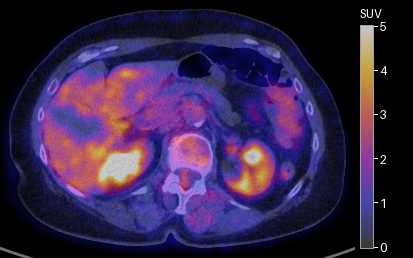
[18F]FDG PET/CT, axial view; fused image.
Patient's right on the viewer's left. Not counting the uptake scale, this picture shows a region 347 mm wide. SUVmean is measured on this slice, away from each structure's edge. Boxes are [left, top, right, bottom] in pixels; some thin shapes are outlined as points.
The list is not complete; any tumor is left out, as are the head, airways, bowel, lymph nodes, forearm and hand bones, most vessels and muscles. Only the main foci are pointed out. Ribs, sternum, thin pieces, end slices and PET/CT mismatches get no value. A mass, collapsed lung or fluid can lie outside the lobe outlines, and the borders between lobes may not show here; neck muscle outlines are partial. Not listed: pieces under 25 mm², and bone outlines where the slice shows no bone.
The slice passes through the abdomen.
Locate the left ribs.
At [294, 79, 301, 91] and [307, 103, 312, 114] and [313, 134, 318, 150] and [288, 181, 301, 197] and [229, 201, 247, 209].
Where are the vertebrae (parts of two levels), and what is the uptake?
At [169, 134, 212, 176] and [163, 173, 177, 190] and [195, 178, 205, 192] and outline 172,184 176,184 184,191 194,187 200,190 199,193 192,194 187,199 183,214 176,211 179,197 175,192 169,191; SUVmean 2.3.
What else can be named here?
Pancreas: outline 173,83 192,83 217,90 228,100 231,111 238,113 240,122 229,125 219,116 215,104 195,91 184,92 169,108 153,105 153,98 162,87; SUVmean 1.2
Left deep back muscles: [189, 195, 253, 231]; SUVmean 1.3
Inferior vena cava: [139, 109, 169, 128]; SUVmean 2.0
Left kidney: [221, 140, 274, 194]; SUVmean 3.1
Right deep back muscles: [104, 194, 173, 227]; SUVmean 0.9
Liver: [44, 61, 178, 194]; SUVmean 2.3
Stomach: [173, 49, 224, 89]; SUVmean 0.4
Right kidney: [109, 140, 154, 182]; above SUV 5, the top of the scale
Right ribs: [47, 79, 57, 93] and [38, 108, 43, 120] and [40, 145, 46, 163] and [67, 186, 82, 195] and [132, 187, 146, 194]
Left adrenal gland: [215, 120, 226, 129]
Aorta: [182, 103, 204, 125]; SUVmean 2.0
On PET there is increased uptake at [238, 175, 248, 189] and [244, 149, 261, 163], in or next to the left kidney (brightest of these: peak above SUV 5, the top of the scale). On PET there is increased uptake at [99, 150, 140, 183], in or next to the right kidney (peak above SUV 5, the top of the scale).